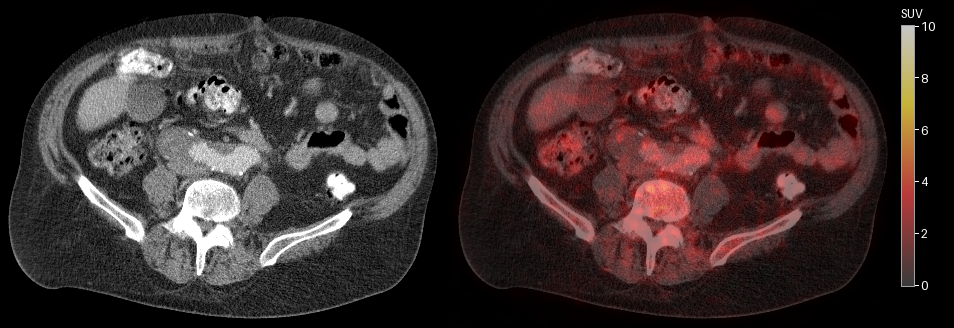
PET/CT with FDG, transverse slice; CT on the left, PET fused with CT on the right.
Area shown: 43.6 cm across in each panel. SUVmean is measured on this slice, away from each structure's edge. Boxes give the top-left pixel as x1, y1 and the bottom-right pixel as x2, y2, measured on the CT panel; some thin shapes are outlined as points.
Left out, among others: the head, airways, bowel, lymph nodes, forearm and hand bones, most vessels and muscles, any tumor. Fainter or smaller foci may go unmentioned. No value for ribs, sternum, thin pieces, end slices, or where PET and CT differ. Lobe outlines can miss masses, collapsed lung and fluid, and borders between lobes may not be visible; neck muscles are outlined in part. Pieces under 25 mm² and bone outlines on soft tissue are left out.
Lower abdomen, at the iliac crests.
| Structure | Location | Uptake |
|---|---|---|
| gallbladder | x1=125 y1=87 x2=159 y2=118 | SUVmean about 1.5 |
| liver | x1=77 y1=79 x2=128 y2=129 | - |
| aorta | x1=217 y1=147 x2=258 y2=175 | SUVmean about 2.8 |
| inferior vena cava | x1=171 y1=158 x2=199 y2=175 | SUVmean about 1.8 |
| left deep back muscles | x1=208 y1=248 x2=255 y2=284 | SUVmean about 1.4 |
| right deep back muscles | x1=146 y1=230 x2=193 y2=280 | SUVmean about 1.4 |
| left gluteus medius | x1=283 y1=235 x2=338 y2=261 | SUVmean about 0.8 |
| right gluteus medius | x1=91 y1=208 x2=119 y2=229 | - |
| left psoas | x1=245 y1=176 x2=276 y2=218 | SUVmean about 1.0 |
| right psoas | x1=145 y1=167 x2=178 y2=206 | SUVmean about 1.1 |
| left ilium | outline 346,208 350,208 352,213 342,226 292,244 267,266 260,264 260,255 272,239 310,230 | SUVmean about 2.1 |
| right ilium | outline 79,174 115,207 141,224 144,240 129,238 125,227 116,218 86,197 75,178 | SUVmean about 1.6 |
| vertebrae (parts of two levels) | x1=165 y1=181 x2=239 y2=274 and x1=217 y1=225 x2=233 y2=244 | SUVmean about 3.2 |